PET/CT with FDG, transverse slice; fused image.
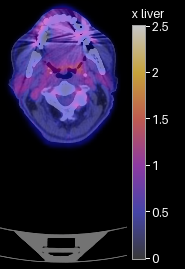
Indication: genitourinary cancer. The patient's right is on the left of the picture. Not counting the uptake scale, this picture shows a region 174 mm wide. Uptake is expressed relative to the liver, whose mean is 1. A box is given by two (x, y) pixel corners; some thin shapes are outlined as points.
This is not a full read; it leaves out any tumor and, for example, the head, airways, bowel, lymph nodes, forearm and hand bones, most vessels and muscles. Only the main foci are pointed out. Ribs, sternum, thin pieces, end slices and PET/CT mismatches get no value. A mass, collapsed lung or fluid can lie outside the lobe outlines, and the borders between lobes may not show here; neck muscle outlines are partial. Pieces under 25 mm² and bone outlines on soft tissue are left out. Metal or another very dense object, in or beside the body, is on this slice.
Level of the upper cervical spine.
Cervical vertebra (42, 82)-(88, 120): mean uptake 0.5 times the liver's.